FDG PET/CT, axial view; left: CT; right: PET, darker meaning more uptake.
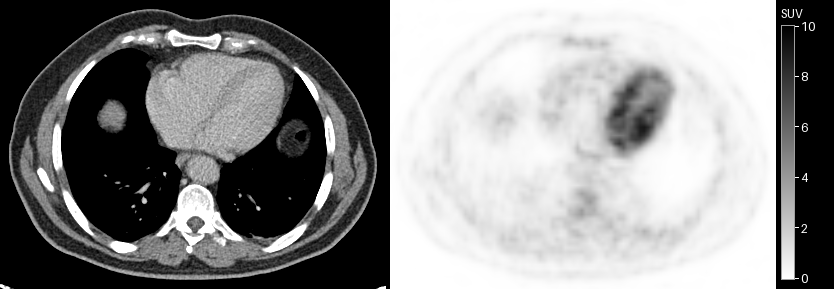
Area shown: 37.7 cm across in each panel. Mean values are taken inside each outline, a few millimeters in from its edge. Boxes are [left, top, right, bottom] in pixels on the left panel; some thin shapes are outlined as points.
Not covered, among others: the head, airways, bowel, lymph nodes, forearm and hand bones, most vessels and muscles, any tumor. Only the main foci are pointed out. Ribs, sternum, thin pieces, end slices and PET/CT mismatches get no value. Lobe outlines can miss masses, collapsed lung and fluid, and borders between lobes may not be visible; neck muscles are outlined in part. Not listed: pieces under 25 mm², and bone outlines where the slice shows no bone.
The slice passes through the chest.
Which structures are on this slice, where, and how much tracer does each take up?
| Structure | Location | Uptake |
|---|---|---|
| liver | [106, 107, 120, 122] | - |
| left lower lobe | [217, 120, 325, 239] | SUVmean 0.6 |
| right lower lobe | [66, 133, 179, 240] | SUVmean 0.7 |
| right middle lobe | [61, 49, 153, 166] | SUVmean 0.4 |
| left upper lobe | [281, 77, 320, 123] | - |
| myocardium | outline 257,61 276,67 284,80 284,100 276,125 267,139 250,151 231,154 223,147 253,137 268,119 277,92 274,75 267,69 249,72 240,81 230,102 211,118 208,125 203,122 203,112 235,72 | SUVmean 3.6 |
| left atrium | [192, 127, 222, 149] | SUVmean 1.8 |
| right atrium | [146, 68, 200, 146] | SUVmean 1.4 |
| left ventricle | [208, 70, 276, 146] | SUVmean 5.9 |
| right ventricle | [174, 53, 256, 114] | SUVmean 1.6 |
| aorta | [188, 157, 220, 183] | SUVmean 1.5 |
| left deep back muscles | [197, 238, 243, 262] | SUVmean 1.1 |
| right deep back muscles | [144, 237, 185, 260] | SUVmean 1.4 |
| right scapula | [38, 169, 52, 190] | - |
| sternum | [169, 32, 216, 48] | - |
| vertebrae (parts of two levels) | [177, 184, 213, 233] and [183, 234, 203, 243] | SUVmean 2.8 |
| right ribs | [66, 63, 93, 100] and [54, 126, 62, 171] and outline 64,192 76,204 85,218 86,225 93,234 87,233 75,219 64,199 and [157, 212, 178, 235] and [112, 241, 136, 251] | - |
| left ribs | [295, 69, 317, 100] and [325, 118, 334, 152] and [315, 175, 331, 209] and outline 216,212 220,219 242,241 228,239 214,225 213,217 and outline 301,226 304,226 304,229 293,242 274,251 264,251 263,249 271,246 278,238 284,237 | - |